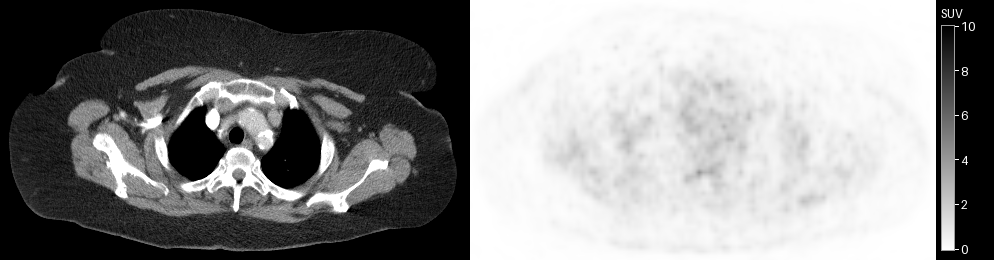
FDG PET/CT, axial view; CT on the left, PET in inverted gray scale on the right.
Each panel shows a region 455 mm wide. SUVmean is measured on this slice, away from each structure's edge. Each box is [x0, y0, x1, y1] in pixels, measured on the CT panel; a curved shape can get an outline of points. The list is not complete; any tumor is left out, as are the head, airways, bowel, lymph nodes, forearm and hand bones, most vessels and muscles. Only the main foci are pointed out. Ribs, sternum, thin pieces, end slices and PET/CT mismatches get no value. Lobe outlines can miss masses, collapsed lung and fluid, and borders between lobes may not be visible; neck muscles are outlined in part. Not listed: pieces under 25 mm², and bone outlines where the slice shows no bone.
Level of the thoracic inlet.
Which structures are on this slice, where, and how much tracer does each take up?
On this slice:
- Left upper lobe: [262, 110, 319, 188]; SUVmean 0.8
- Right upper lobe: [169, 107, 224, 179]; SUVmean 0.8
- Aorta: [245, 110, 268, 142]
- Left deep back muscles: [242, 189, 267, 210]; SUVmean 1.2
- Right deep back muscles: [205, 187, 231, 206]; SUVmean 0.9
- Left scapula: outline 374,159 384,160 387,164 384,168 371,171 347,195 348,207 345,210 336,209 325,199 309,202 316,192 337,193 350,187 363,176; SUVmean 1.4
- Right scapula: outline 99,133 110,135 124,157 149,181 127,173 122,178 126,195 118,195 107,165 108,157 93,144; SUVmean 1.6
- Sternum: [218, 79, 275, 104]
- Vertebrae (parts of two levels): [226, 147, 254, 162] and outline 229,164 250,166 250,173 261,181 267,193 260,193 250,183 243,185 246,172 241,166 235,166 231,171 234,183 209,191 208,187 226,173 and [234, 187, 241, 210]
- Right ribs: [177, 86, 207, 123] and [155, 140, 167, 166] and outline 222,160 224,163 222,172 204,188 201,190 185,190 183,188 183,184 207,177
- Left ribs: [283, 90, 297, 108] and [320, 137, 333, 173] and outline 256,161 259,163 260,171 269,181 286,191 302,194 301,196 285,199 268,191 253,171